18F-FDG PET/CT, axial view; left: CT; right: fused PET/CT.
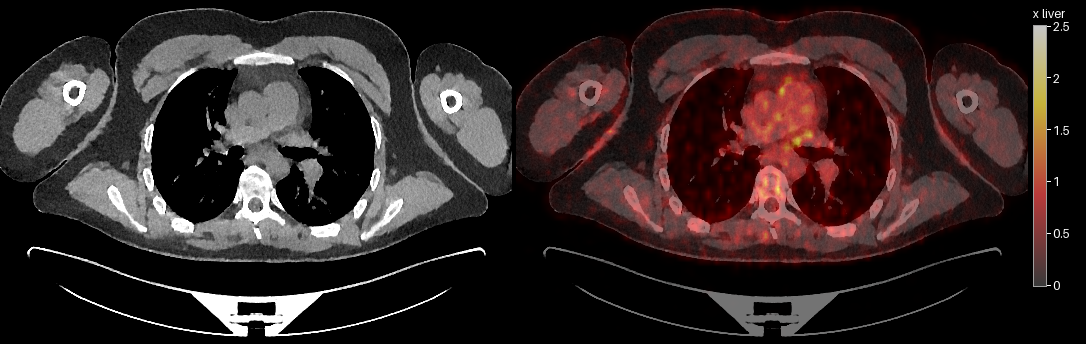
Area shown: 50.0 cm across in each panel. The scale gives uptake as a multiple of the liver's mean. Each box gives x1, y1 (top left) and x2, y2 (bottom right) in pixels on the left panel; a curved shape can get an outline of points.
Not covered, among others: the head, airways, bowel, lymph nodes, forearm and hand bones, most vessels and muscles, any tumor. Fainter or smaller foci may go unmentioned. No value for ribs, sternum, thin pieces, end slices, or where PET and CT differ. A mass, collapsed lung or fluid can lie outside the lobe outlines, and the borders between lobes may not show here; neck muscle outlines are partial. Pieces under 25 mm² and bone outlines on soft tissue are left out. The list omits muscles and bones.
Chest.
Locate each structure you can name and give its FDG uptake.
| Structure | Location | Uptake |
|---|---|---|
| left lower lobe | x1=276 y1=166 x2=355 y2=226 | mean uptake 0.3 times the liver's |
| right lower lobe | x1=167 y1=158 x2=243 y2=221 | mean uptake 0.3 times the liver's |
| left upper lobe | x1=299 y1=66 x2=375 y2=201 | mean uptake 0.2 times the liver's |
| right upper lobe | x1=152 y1=67 x2=235 y2=203 | mean uptake 0.2 times the liver's |
| aorta | x1=238 y1=92 x2=266 y2=117 and x1=267 y1=156 x2=289 y2=178 | mean uptake 0.8 times the liver's |
| pulmonary artery | x1=226 y1=82 x2=296 y2=144 and x1=309 y1=165 x2=319 y2=176 | mean uptake 0.9 times the liver's |